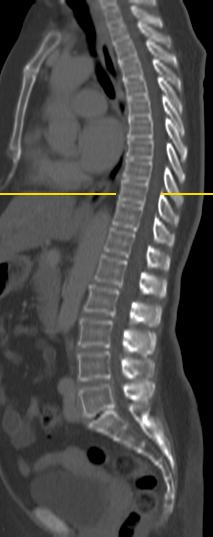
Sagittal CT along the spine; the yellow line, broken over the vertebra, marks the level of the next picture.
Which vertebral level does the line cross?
The line runs through the body of T10.
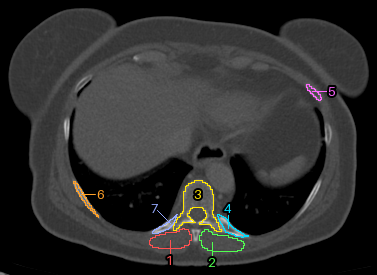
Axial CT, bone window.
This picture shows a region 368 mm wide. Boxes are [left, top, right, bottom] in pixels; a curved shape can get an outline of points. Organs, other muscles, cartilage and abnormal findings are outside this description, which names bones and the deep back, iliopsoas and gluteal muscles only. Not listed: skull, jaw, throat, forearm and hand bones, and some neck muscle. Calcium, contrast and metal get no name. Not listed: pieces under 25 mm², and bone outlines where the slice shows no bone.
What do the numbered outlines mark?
1: right deep back muscles
2: left deep back muscles
3: T10 vertebra
4: left 10th rib
5: left 7th rib
6: right 9th rib
7: right 10th rib
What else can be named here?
Part of T9: [191, 229, 199, 241]
Left 8th rib: [326, 124, 331, 145]
Left 9th rib: [295, 180, 320, 219]
Right 7th rib: [75, 75, 91, 91]
Right 8th rib: [64, 118, 69, 140]